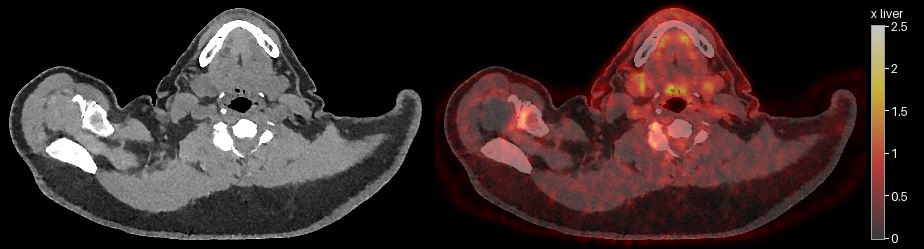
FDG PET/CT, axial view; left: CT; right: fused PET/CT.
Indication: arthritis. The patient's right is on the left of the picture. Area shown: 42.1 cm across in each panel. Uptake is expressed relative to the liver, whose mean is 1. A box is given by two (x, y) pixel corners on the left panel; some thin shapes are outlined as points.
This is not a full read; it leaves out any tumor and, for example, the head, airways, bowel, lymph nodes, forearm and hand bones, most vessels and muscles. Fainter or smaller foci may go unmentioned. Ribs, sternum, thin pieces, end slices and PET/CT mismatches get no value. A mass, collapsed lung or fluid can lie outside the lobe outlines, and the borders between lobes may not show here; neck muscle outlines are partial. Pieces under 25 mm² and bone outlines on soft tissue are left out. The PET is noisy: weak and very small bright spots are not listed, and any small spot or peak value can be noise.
Level of the middle cervical spine.
On this slice:
Left deep back muscles (part): (255, 158)-(268, 171)
Right clavicle: (84, 102)-(116, 133); mean uptake 0.7 times the liver's
Right scapula: (49, 142)-(99, 176) and (66, 96)-(86, 121); mean uptake 0.5 times the liver's
Cervical vertebrae (parts of two levels): (235, 120)-(255, 138) and (213, 123)-(223, 129) and outline (267, 131) (271, 133) (271, 139) (262, 144) (249, 157) (248, 162) (239, 158) (232, 150) (221, 149) (215, 144) (216, 134) (225, 133) (234, 149) (243, 156) (248, 156)
There is a focus of increased uptake at the level of the middle of the neck, near the midline, in front of the spine (peak uptake 2.0 times the liver's mean), at (231, 85)-(249, 93).